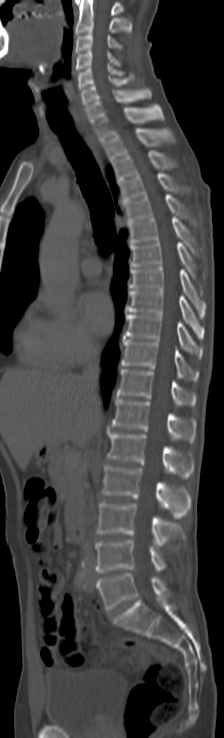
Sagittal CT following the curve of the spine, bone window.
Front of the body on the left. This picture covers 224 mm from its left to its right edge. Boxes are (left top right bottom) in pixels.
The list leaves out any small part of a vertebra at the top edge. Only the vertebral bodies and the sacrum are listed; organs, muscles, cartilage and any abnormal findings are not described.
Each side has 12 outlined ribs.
Levels are numbered from the top of the neck down, with 7 cervical, then 12 thoracic (whether or not they carry ribs), then lumbar. Counted this way, this spine has six lumbar vertebrae, the last being L6. Such a spine can be numbered in other ways too.
[{"structure": "C2", "location": "(75 0 93 32) (cut by the top edge)"}, {"structure": "C3", "location": "(77 35 93 50)"}, {"structure": "C4", "location": "(77 54 91 68)"}, {"structure": "C5", "location": "(78 72 93 85)"}, {"structure": "C6", "location": "(81 88 96 101)"}, {"structure": "C7", "location": "(86 103 103 120)"}, {"structure": "T1", "location": "(94 120 112 137)"}, {"structure": "T2", "location": "(104 139 124 156)"}, {"structure": "T3", "location": "(113 158 135 178)"}, {"structure": "T4", "location": "(119 180 144 199)"}, {"structure": "T5", "location": "(126 200 152 220)"}, {"structure": "T6", "location": "(130 222 157 242)"}, {"structure": "T7", "location": "(133 245 160 266)"}, {"structure": "T8", "location": "(133 270 163 287)"}, {"structure": "T9", "location": "(131 292 161 311)"}, {"structure": "T10", "location": "(128 317 160 338)"}, {"structure": "T11", "location": "(123 342 157 365)"}, {"structure": "T12", "location": "(119 372 153 395)"}, {"structure": "L1", "location": "(113 399 149 428)"}, {"structure": "L2", "location": "(111 434 146 461)"}, {"structure": "L3", "location": "(104 468 139 494)"}, {"structure": "L4", "location": "(98 504 135 533)"}, {"structure": "L5", "location": "(97 540 133 570)"}, {"structure": "L6", "location": "(98 574 136 607)"}, {"structure": "sacrum and coccyx", "location": "(113 600 205 728)"}]